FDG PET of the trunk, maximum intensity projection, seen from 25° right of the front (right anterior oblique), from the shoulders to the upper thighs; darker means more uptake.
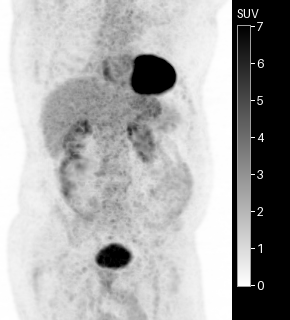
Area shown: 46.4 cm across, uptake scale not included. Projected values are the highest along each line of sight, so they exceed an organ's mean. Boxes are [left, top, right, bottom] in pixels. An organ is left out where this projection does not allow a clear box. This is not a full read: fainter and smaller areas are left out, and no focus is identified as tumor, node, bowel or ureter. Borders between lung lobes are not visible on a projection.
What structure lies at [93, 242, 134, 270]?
Urinary bladder, peak over SUV 7, where the scale ends.
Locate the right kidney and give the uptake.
At [55, 116, 97, 162]; peak SUV 5.9 in this picture.
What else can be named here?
Heart: [95, 53, 178, 102]; peak over SUV 7, where the scale ends
Liver: [39, 76, 161, 161]; projected value about SUV 2.7
Left kidney: [123, 118, 159, 165]; peak SUV 5.8 in this picture
Further increased uptake at [73, 153, 80, 159] and [62, 188, 68, 195] (brightest of these: peak SUV 5.0 in this picture) lies outside the named organs, though on this projection it may overlap them.